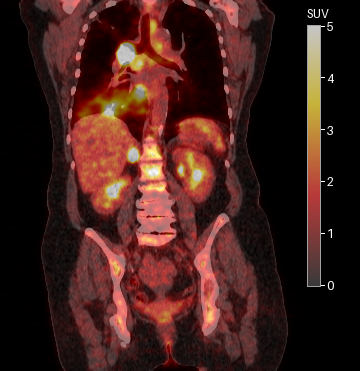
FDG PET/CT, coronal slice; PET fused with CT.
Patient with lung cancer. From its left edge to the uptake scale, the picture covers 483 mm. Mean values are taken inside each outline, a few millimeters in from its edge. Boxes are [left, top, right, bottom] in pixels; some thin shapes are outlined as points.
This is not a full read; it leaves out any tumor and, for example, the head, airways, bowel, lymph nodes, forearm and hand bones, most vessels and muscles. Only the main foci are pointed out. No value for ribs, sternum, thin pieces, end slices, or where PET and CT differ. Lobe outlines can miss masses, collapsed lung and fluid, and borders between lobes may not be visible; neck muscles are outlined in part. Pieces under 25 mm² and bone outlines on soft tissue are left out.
The plane lies in the middle of the trunk.
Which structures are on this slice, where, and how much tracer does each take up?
| Structure | Location | Uptake |
|---|---|---|
| right adrenal gland | [127, 146, 134, 158] | no mean, as the focus overlaps it |
| left kidney | [172, 148, 214, 201] | SUVmean 2.3, above the liver |
| right kidney | [90, 174, 129, 213] | SUVmean 2.4, above the liver |
| liver | [71, 114, 132, 192] | SUVmean 2.0 |
| left lower lobe | [165, 62, 228, 140] | SUVmean 0.5, well below the liver |
| right lower lobe | [71, 43, 115, 125] and [123, 109, 143, 138] | SUVmean 0.6, well below the liver |
| left upper lobe | [163, 0, 221, 65] | SUVmean 0.3, well below the liver |
| right upper lobe | [84, 2, 138, 51] | SUVmean 0.5, well below the liver |
| spleen | [177, 118, 225, 151] | SUVmean 2.1, similar to the liver |
| left atrium | [138, 71, 157, 85] | SUVmean 1.2, below the liver |
| aorta | [152, 84, 168, 134] and [154, 30, 170, 44] | SUVmean 1.4, below the liver |
| left iliac vein | [174, 245, 180, 252] | - |
| pulmonary artery | [163, 49, 183, 66] and [121, 54, 130, 59] | SUVmean 1.7, similar to the liver |
| left gluteus maximus | [238, 275, 256, 348] | SUVmean 0.7 |
| right gluteus maximus | outline 72,279 74,279 78,287 78,299 100,337 100,344 104,350 100,368 95,368 91,363 83,337 76,325 69,295 | SUVmean 0.8 |
| left gluteus medius | [216, 223, 247, 293] | SUVmean 0.7 |
| right gluteus medius | [76, 236, 103, 297] | SUVmean 0.7 |
| left gluteus minimus | outline 214,245 214,246 215,247 215,254 214,255 214,259 215,260 215,263 217,266 217,269 218,270 218,273 219,274 220,274 221,275 222,275 222,276 223,277 223,278 224,279 225,279 225,284 223,284 223,283 222,282 219,282 219,279 218,278 218,272 217,271 217,270 216,269 216,268 214,265 214,262 212,259 212,247 213,247 214,246 | - |
| left iliopsoas | outline 168,172 192,204 194,239 196,240 202,230 211,223 211,229 198,252 193,252 179,226 177,206 168,184 | SUVmean 0.9 |
| right psoas | [116, 180, 135, 239] | SUVmean 0.8 |
| right iliopsoas | [100, 234, 121, 252] | SUVmean 1.0 |
| left hip bone | outline 219,214 225,214 227,220 215,232 209,245 209,267 217,285 217,295 213,303 218,309 218,318 211,333 204,334 202,331 204,315 201,303 201,275 194,263 194,259 207,241 | SUVmean 1.9 |
| right ilium and ischium | outline 88,227 96,232 111,251 116,255 122,255 124,265 118,281 118,288 126,305 125,327 129,334 129,342 125,346 122,346 122,339 119,338 114,326 109,323 109,319 117,312 116,302 114,301 114,281 111,278 109,259 102,247 85,233 85,229 | SUVmean 1.9 |
| sacrum | [137, 232, 171, 244] | SUVmean 2.4 |
| right humerus | [61, 0, 68, 1] | - |
| left scapula | [210, 0, 237, 25] | SUVmean 1.3 |
| right scapula | [62, 0, 80, 14] and [84, 0, 89, 1] | SUVmean 1.1 |
| vertebrae (parts of 8 levels) | [142, 0, 147, 1] and [147, 2, 153, 3] and [144, 135, 153, 140] and [140, 144, 160, 158] and [140, 163, 163, 179] and [138, 182, 167, 199] and [136, 199, 174, 214] and [137, 214, 174, 231] | SUVmean 2.1 |
| right ribs | [106, 2, 115, 6] and [90, 11, 94, 18] and [83, 24, 86, 31] and [79, 39, 83, 44] and [76, 52, 80, 59] and [75, 69, 80, 76] and [71, 86, 75, 95] and [68, 109, 71, 117] and [67, 135, 69, 143] and [70, 161, 73, 168] | - |
| left ribs | [183, 0, 193, 5] and [205, 9, 211, 16] and [216, 22, 218, 29] and [219, 36, 222, 42] and [221, 51, 225, 57] and [223, 67, 226, 76] and [224, 86, 227, 93] and [228, 109, 230, 117] and [230, 133, 232, 141] and [226, 159, 228, 166] | - |
On PET there is increased uptake at [178, 165, 182, 173] and [193, 169, 202, 181], in or next to the left kidney (highest among them: peak above SUV 5, the top of the scale). Increased uptake in or close to the right kidney lies at [106, 182, 122, 198]; peak above SUV 5, the top of the scale.
A focus of increased uptake lies in the chest, right of the midline, next to the right upper lobe, at [116, 41, 143, 68]; peak above SUV 5, the top of the scale. There is a focus of increased uptake at the edge of the right adrenal gland (peak above SUV 5, the top of the scale), at [128, 148, 138, 162]. An area of increased uptake lies in the right lung field, covering [95, 86, 146, 117]; peak above SUV 5, the top of the scale. Focal uptake in the chest, near the midline, next to the aorta, at [150, 21, 155, 33]: peak SUV 3.8 in this picture. Focal uptake in the chest, near the midline, at [140, 54, 145, 59]: peak SUV 3.3 in this picture. A focus of increased uptake lies in the chest, near the midline, next to the right lower lobe, at [139, 109, 144, 111]; peak SUV 3.2 in this picture.